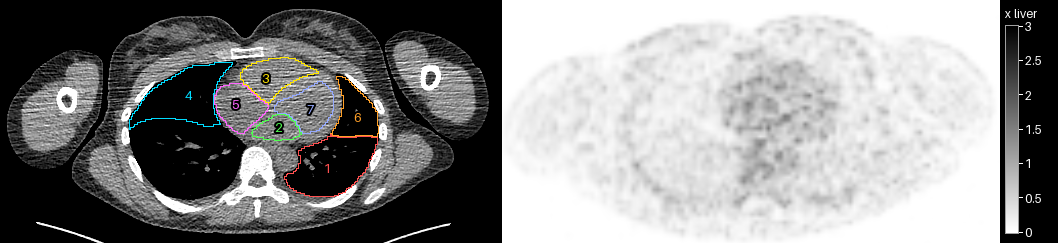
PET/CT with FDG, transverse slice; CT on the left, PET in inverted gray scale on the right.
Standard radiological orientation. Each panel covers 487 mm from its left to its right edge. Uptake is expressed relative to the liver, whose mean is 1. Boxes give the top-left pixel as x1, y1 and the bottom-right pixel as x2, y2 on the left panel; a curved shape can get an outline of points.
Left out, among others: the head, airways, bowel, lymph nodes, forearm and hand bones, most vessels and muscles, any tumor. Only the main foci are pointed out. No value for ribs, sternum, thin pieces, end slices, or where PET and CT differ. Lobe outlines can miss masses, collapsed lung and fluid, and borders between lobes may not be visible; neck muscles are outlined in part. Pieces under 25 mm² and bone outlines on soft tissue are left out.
Thoracic level.
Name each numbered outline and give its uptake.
1: left lower lobe, mean uptake 0.4 times the liver's
2: left atrium, mean uptake 0.8 times the liver's
3: right ventricle, mean uptake 0.8 times the liver's
4: right middle lobe, mean uptake 0.2 times the liver's
5: right atrium, mean uptake 0.8 times the liver's
6: left upper lobe, mean uptake 0.3 times the liver's
7: left ventricle, mean uptake 0.7 times the liver's
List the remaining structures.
Right lower lobe: x1=129 y1=119 x2=240 y2=199; mean uptake 0.3 times the liver's
Myocardium: outline 319,72 328,75 338,85 342,95 341,114 335,127 324,137 305,140 302,134 319,131 333,114 331,88 317,80 273,105 272,100 294,81; mean uptake 0.7 times the liver's
Aorta: x1=276 y1=148 x2=297 y2=172; mean uptake 0.8 times the liver's
Left deep back muscles: x1=262 y1=198 x2=302 y2=219; mean uptake 0.2 times the liver's
Right deep back muscles: x1=214 y1=198 x2=253 y2=219; mean uptake 0.3 times the liver's
Left humerus: x1=420 y1=65 x2=440 y2=90; mean uptake 0.1 times the liver's
Right humerus: x1=56 y1=87 x2=77 y2=112; mean uptake 0.2 times the liver's
Left scapula: x1=366 y1=189 x2=383 y2=202
Sternum: x1=231 y1=47 x2=263 y2=58
Vertebrae (parts of two levels): x1=226 y1=148 x2=287 y2=204 and x1=254 y1=200 x2=259 y2=216; mean uptake 0.9 times the liver's
Right ribs: x1=135 y1=83 x2=153 y2=100 and x1=122 y1=108 x2=130 y2=120 and x1=122 y1=128 x2=128 y2=144 and x1=129 y1=157 x2=141 y2=179 and x1=155 y1=191 x2=199 y2=211 and x1=215 y1=192 x2=228 y2=204
Left ribs: x1=346 y1=74 x2=365 y2=91 and x1=374 y1=100 x2=384 y2=113 and x1=379 y1=123 x2=385 y2=139 and x1=369 y1=149 x2=381 y2=170 and x1=314 y1=186 x2=355 y2=207